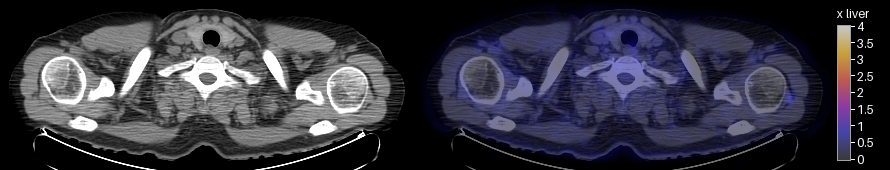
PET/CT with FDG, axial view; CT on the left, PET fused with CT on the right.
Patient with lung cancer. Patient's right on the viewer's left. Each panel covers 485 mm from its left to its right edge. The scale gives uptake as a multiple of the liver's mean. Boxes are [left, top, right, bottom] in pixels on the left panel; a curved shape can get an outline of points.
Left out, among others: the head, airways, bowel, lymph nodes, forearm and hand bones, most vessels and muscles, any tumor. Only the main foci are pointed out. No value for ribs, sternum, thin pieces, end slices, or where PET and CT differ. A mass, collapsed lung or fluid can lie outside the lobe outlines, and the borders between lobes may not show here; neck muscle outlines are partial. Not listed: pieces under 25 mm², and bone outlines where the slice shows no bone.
Lower neck and top of the chest.
Left lobe of the thyroid at [210, 25, 234, 45]. Right lobe of the thyroid at [188, 24, 209, 49]. The left paraspinal muscles are at [209, 89, 234, 116], about 0.3 x liver. Right paraspinal muscles [173, 85, 198, 111]: about 0.3 x liver. The left clavicle is at outline 267,51 273,55 281,69 286,84 285,88 280,85 265,61 264,57. Right clavicle: outline 145,49 149,54 141,71 132,85 122,94 133,63. The left humerus is at [326, 67, 367, 113], about 0.1 x liver. Right humerus [42, 57, 86, 104]: about 0.1 x liver. Left scapula [296, 81, 326, 104] and [310, 120, 335, 134]: about 0.2 x liver. Right scapula [84, 77, 114, 100] and [70, 116, 96, 130]: about 0.3 x liver. Vertebra, [180, 56, 240, 97], about 0.6 x liver. Right rib: [158, 61, 192, 75]. Left rib: [230, 68, 258, 84].